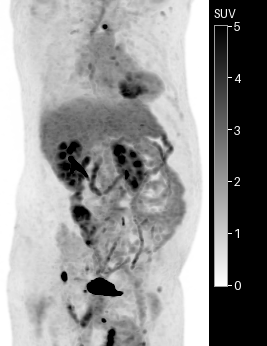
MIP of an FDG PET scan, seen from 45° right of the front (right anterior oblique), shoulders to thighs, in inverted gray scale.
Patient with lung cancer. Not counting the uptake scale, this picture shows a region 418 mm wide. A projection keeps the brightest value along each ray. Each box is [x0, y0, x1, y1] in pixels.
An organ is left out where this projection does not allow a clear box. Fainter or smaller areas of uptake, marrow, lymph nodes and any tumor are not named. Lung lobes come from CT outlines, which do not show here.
| Structure | Location | Uptake |
|---|---|---|
| heart | [90, 65, 168, 105] | peak over SUV 5, where the scale ends |
| right kidney | [52, 135, 94, 200] | peak over SUV 5, where the scale ends |
| left kidney | [107, 135, 153, 199] | peak over SUV 5, where the scale ends |
| urinary bladder | [85, 276, 125, 297] | peak over SUV 5, where the scale ends |
A focus of increased uptake lies in the region below the hip bones, right of the midline, at [104, 328, 116, 345]; peak over SUV 5, where the scale ends. A focus of increased uptake lies in the left lung field, in or next to the left upper lobe, at [100, 23, 107, 29]; peak over SUV 5, where the scale ends. Focal uptake over the liver, at [82, 156, 90, 168]: peak over SUV 5, where the scale ends.
Further areas of uptake project over the abdomen or pelvis at [71, 205, 90, 221], [90, 164, 98, 179], [60, 271, 67, 282], [83, 311, 92, 321], [79, 223, 88, 233] and [85, 239, 89, 245]; brightest of these: peak over SUV 5, where the scale ends.